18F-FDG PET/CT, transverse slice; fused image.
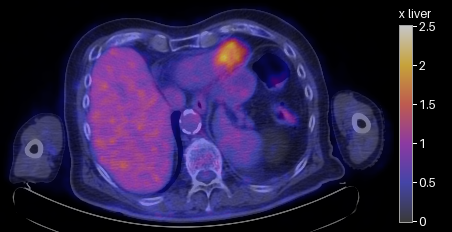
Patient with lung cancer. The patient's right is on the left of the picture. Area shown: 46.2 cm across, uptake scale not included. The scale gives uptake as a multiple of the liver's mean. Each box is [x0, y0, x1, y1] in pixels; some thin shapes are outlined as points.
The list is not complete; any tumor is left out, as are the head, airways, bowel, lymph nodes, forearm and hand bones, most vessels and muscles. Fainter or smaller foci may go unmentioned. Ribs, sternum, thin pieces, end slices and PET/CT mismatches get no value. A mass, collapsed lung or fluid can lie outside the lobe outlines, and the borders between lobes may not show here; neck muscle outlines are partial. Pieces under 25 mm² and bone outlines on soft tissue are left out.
Lower chest and upper abdomen.
The liver is at [90, 48, 174, 193], mean uptake on this slice 1.0 times the whole liver's mean. Right lower lobe at [171, 112, 182, 161] and [171, 163, 179, 181]. Pancreas: [245, 117, 252, 125]. Spleen, [212, 107, 261, 170], mean uptake 0.7 times the liver's. Stomach, [216, 68, 256, 107], mean uptake 0.8 times the liver's. Myocardium [219, 47, 241, 72]: peak uptake 2.1 times the liver's mean. Right ventricle, [171, 45, 229, 87], mean uptake 0.7 times the liver's. The aorta is at [180, 110, 201, 132], mean uptake 0.7 times the liver's. Inferior vena cava [166, 89, 185, 109]: mean uptake 0.8 times the liver's. Left deep back muscles, [212, 190, 256, 208], mean uptake 0.3 times the liver's. Right deep back muscles, [163, 194, 204, 210], mean uptake 0.4 times the liver's. Left humerus [352, 113, 370, 132]: mean uptake 0.2 times the liver's. Right humerus, [25, 139, 42, 158], mean uptake 0.1 times the liver's. The sternum is at [169, 35, 199, 50]. The vertebra is at [186, 139, 230, 200], mean uptake 0.7 times the liver's. Right ribs at [89, 47, 99, 60] and [84, 74, 90, 87] and [83, 95, 88, 107] and [84, 123, 89, 139] and [96, 164, 115, 186] and [139, 197, 162, 204]. Left ribs at [249, 26, 272, 38] and [285, 45, 295, 57] and [298, 65, 304, 78] and [305, 86, 312, 99] and [309, 115, 313, 130] and [293, 159, 306, 176] and [249, 185, 271, 191].